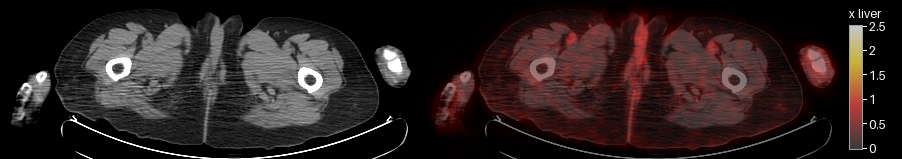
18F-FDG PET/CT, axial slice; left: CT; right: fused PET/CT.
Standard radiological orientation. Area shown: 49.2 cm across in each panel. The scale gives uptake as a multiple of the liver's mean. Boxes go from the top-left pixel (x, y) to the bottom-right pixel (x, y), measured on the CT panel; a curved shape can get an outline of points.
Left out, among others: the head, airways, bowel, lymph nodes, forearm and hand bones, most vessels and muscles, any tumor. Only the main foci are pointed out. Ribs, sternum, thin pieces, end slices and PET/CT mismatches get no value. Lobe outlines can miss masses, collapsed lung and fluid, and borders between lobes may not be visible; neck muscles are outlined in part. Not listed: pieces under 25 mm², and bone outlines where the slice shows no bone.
Level of the upper thighs, below the pelvic bones.
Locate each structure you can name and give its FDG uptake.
[{"structure": "left gluteus maximus", "location": "(249, 94) to (319, 126)", "uptake": "mean uptake 0.2 times the liver's"}, {"structure": "right gluteus maximus", "location": "(98, 84) to (160, 116)", "uptake": "mean uptake 0.2 times the liver's"}, {"structure": "left femur", "location": "(298, 67) to (322, 92)", "uptake": "mean uptake 0.2 times the liver's"}, {"structure": "right femur", "location": "(106, 57) to (131, 80)", "uptake": "mean uptake 0.3 times the liver's"}]